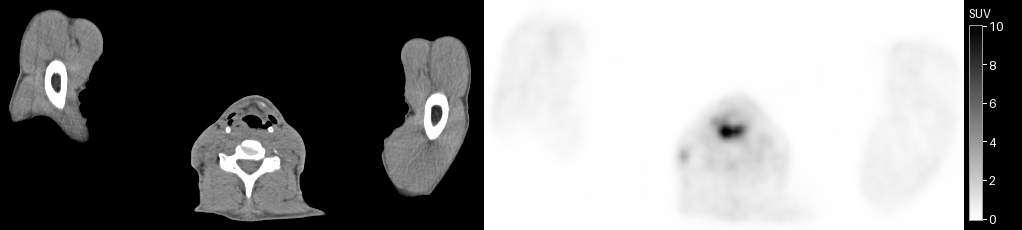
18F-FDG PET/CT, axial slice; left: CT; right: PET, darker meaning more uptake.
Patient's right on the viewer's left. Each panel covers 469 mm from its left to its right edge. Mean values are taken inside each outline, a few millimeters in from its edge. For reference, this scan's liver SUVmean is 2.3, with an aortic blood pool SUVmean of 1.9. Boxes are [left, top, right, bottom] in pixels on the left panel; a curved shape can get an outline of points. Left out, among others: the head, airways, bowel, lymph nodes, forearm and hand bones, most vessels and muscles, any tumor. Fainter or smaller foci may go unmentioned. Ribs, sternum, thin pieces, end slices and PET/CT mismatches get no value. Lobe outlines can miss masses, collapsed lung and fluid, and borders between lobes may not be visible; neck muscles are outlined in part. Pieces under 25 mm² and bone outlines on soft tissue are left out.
Level of the middle cervical spine.
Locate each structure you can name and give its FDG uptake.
| Structure | Location | Uptake |
|---|---|---|
| left deep back muscles (part) | [257, 187, 270, 201] | - |
| right deep back muscles (part) | [223, 189, 236, 200] | - |
| left humerus | [424, 92, 447, 139] | SUVmean about 0.4 |
| right humerus | [45, 59, 66, 108] | SUVmean about 0.6 |
| cervical vertebrae (parts of two levels) | [241, 141, 260, 149] and outline 238,145 240,151 249,156 264,150 259,158 234,159 246,175 253,175 265,159 279,158 279,168 263,172 254,179 250,197 246,195 246,184 241,176 221,168 220,164 220,153 233,156 | SUVmean about 1.6 |
Focal uptake in the middle of the neck, near the midline, next to the spine, at [228, 116, 263, 141]: peak over SUV 10, where the scale ends.